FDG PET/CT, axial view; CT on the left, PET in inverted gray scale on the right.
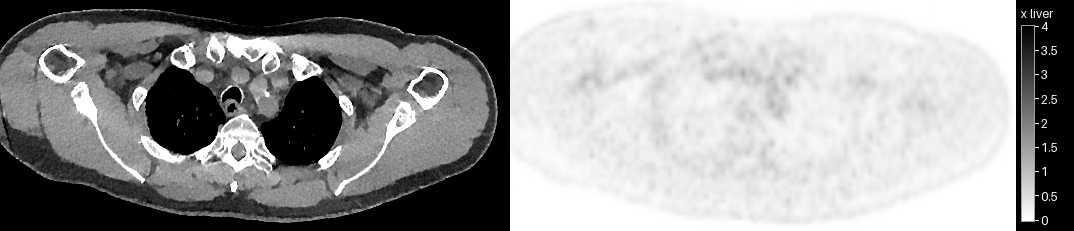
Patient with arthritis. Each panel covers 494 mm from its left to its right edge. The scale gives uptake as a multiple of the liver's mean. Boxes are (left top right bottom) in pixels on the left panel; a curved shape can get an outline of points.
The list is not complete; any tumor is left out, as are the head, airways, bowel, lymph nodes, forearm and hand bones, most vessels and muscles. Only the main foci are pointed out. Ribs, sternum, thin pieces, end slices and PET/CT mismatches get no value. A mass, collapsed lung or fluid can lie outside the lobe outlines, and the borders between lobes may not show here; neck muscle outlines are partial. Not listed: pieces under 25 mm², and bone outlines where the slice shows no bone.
The slice passes through the chest.
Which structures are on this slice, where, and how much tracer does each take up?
[{"structure": "upper lobe of the left lung", "location": "(261 76 341 166)", "uptake": "about 0.2 x liver"}, {"structure": "upper lobe of the right lung", "location": "(144 65 225 153)", "uptake": "about 0.3 x liver"}, {"structure": "aorta", "location": "(252 87 269 107)"}, {"structure": "left paraspinal muscles", "location": "(240 168 274 193)", "uptake": "about 0.3 x liver"}, {"structure": "right paraspinal muscles", "location": "(195 163 231 188)", "uptake": "about 0.4 x liver"}, {"structure": "left clavicle", "location": "(261 51 280 72)", "uptake": "about 0.6 x liver"}, {"structure": "right clavicle", "location": "(206 38 225 61)", "uptake": "about 0.6 x liver"}, {"structure": "left humerus", "location": "(410 67 449 109)", "uptake": "about 0.3 x liver"}, {"structure": "right humerus", "location": "(40 44 82 83)", "uptake": "about 0.3 x liver"}, {"structure": "left scapula", "location": "outline 401,102 406,102 415,111 413,123 393,137 374,166 336,193 344,180 357,176 378,158 384,147 388,122", "uptake": "about 0.4 x liver"}, {"structure": "right scapula", "location": "outline 80,82 85,84 94,104 97,126 106,146 126,167 139,173 142,181 110,155 95,127 78,112 72,91", "uptake": "about 0.4 x liver"}, {"structure": "sternum", "location": "(224 36 270 60)"}, {"structure": "vertebrae (parts of two levels)", "location": "(221 116 258 136) and (202 139 271 172)", "uptake": "about 0.5 x liver"}, {"structure": "right ribs", "location": "(171 43 202 68) and (132 88 146 108) and outline 219,133 222,141 217,149 200,158 182,161 154,156 141,141 141,136 146,137 183,156 209,145"}, {"structure": "left ribs", "location": "(280 50 319 80) and (340 96 353 115) and (257 137 275 163) and (320 146 340 168)"}]